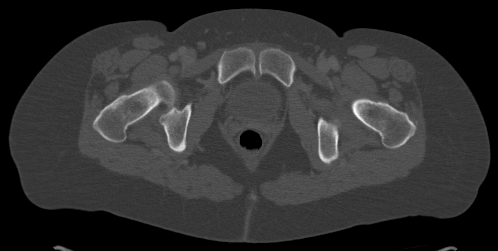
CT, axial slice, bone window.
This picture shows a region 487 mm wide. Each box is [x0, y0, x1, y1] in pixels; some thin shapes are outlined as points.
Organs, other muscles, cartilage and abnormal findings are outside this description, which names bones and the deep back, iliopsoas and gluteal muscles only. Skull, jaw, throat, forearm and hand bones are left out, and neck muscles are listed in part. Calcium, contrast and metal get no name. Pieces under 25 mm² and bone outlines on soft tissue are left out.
Pelvic level.
Structures:
Left pubic bone: [258, 48, 294, 87]
Left ischium: [317, 117, 339, 166]
Right ischium: [160, 104, 191, 152]
Right pubic bone: [217, 47, 254, 84]
Left femur: [351, 97, 416, 148]
Right femur: [92, 79, 175, 142]
Left gluteus maximus: [268, 147, 419, 204]
Right gluteus maximus: [86, 140, 233, 198]
Left iliopsoas: [341, 65, 376, 93]
Right iliopsoas: [134, 56, 168, 79]